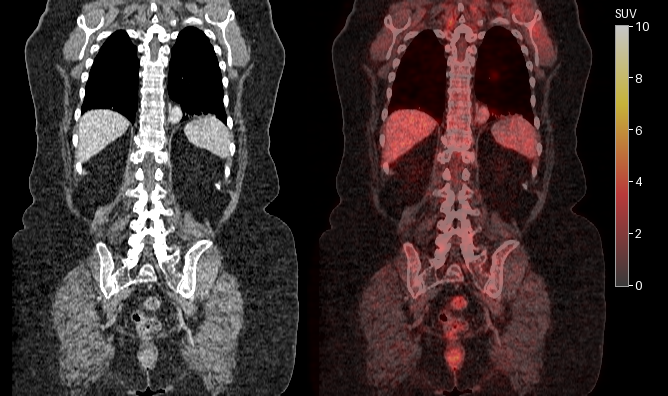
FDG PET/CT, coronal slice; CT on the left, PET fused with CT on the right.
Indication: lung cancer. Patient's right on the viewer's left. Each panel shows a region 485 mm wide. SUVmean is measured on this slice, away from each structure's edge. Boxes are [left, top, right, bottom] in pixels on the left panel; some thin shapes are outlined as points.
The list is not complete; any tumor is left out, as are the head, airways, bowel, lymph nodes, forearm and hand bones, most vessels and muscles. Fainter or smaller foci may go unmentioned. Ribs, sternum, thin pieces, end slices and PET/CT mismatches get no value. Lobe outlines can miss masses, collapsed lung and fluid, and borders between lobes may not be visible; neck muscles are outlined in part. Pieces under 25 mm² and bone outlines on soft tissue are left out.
The plane lies in the back part of the trunk.
Anatomy and uptake:
Liver: [77, 111, 128, 160]; SUVmean 3.2
Left lower lobe: [168, 32, 226, 123]; SUVmean 0.7, well below the liver
Right lower lobe: [82, 45, 139, 123]; SUVmean 0.7, well below the liver
Left upper lobe: [183, 26, 203, 35]
Right upper lobe: [101, 32, 131, 48]
Spleen: [184, 116, 229, 157]; SUVmean 2.4, below the liver
Aorta: [169, 107, 182, 123]; SUVmean 2.3, below the liver
Left deep back muscles: [157, 0, 177, 29]; SUVmean 2.1
Right deep back muscles: [132, 4, 151, 29] and [112, 208, 128, 241]; SUVmean 2.5
Left gluteus maximus: [190, 274, 241, 386]; SUVmean 0.8
Right gluteus maximus: [53, 265, 109, 386]; SUVmean 0.8
Left gluteus medius: [196, 248, 222, 294]; SUVmean 1.0
Right gluteus medius: [87, 248, 99, 279]; SUVmean 1.0
Left ilium: [179, 240, 211, 297]; SUVmean 1.8
Right ilium: [96, 242, 114, 297]; SUVmean 1.8
Sacrum: [112, 255, 156, 292] and [157, 251, 183, 292]; SUVmean 1.3
Left scapula: outline 230,9 231,9 231,10 232,11 232,18 231,19 231,20 230,20 229,21 229,22 226,24 226,25 225,26 225,29 224,30 224,37 225,38 225,40 229,47 229,52 230,53 230,63 229,64 229,65 229,62 228,61 228,51 227,50 226,43 225,42 224,42 224,39 223,38 223,34 221,31 221,28 220,27 219,27 219,26 218,25 217,25 217,24 216,23 211,23 210,22 207,22 205,17 208,17 209,20 210,21 212,21 212,22 213,23 222,23 223,22 224,19 225,19 226,18 226,17 227,16 227,13 228,13 229,12
Right scapula: outline 80,15 82,15 84,19 84,23 88,28 96,28 98,24 101,22 101,19 101,25 100,27 98,29 95,29 94,31 92,31 87,39 81,57 80,57 80,51 82,50 82,47 84,46 84,43 85,42 85,32 77,23 77,19
Vertebrae (parts of 17 levels): [151, 4, 156, 10] and [152, 17, 156, 22] and [171, 21, 175, 25] and [147, 24, 164, 33] and [138, 30, 151, 44] and [159, 34, 168, 42] and [144, 43, 149, 61] and [155, 47, 163, 63] and [143, 62, 162, 72] and [141, 71, 163, 91] and [141, 90, 163, 104] and [140, 103, 163, 119] and [139, 118, 163, 134] and [137, 133, 164, 149] and [135, 148, 144, 160] and [154, 150, 162, 162] and [135, 169, 142, 179] and [155, 169, 161, 179] and [126, 184, 146, 209] and [152, 184, 165, 202] and outline 136,201 139,201 140,214 144,210 148,212 154,210 157,201 163,208 170,208 172,213 170,215 159,213 156,226 155,221 148,215 142,221 140,230 137,230 136,221 139,214 137,211 133,211 and [130, 220, 135, 228] and outline 159,220 162,221 162,226 166,231 172,225 172,232 163,234 160,230 158,239 146,232 140,238 138,245 134,245 132,235 136,235 144,227 146,229 152,227 154,231 and [153, 235, 177, 250] and [129, 236, 142, 254]; SUVmean 2.2
Right ribs: [127, 30, 136, 38] and [96, 32, 109, 40] and [90, 45, 97, 53] and [138, 45, 142, 52] and [140, 56, 143, 65] and [85, 58, 92, 68] and [82, 73, 87, 82] and [80, 88, 83, 100] and [75, 109, 79, 121] and [72, 135, 76, 145] and [130, 154, 133, 160] and [76, 161, 79, 172]
Left ribs: [185, 19, 201, 23] and [204, 30, 214, 40] and [170, 32, 177, 38] and [165, 45, 168, 53] and [214, 45, 219, 55] and [165, 56, 167, 65] and [219, 62, 224, 70] and [223, 77, 227, 87] and [223, 96, 227, 106] and [227, 118, 231, 128] and [230, 143, 234, 153] and [225, 167, 229, 175] and [216, 184, 218, 189]